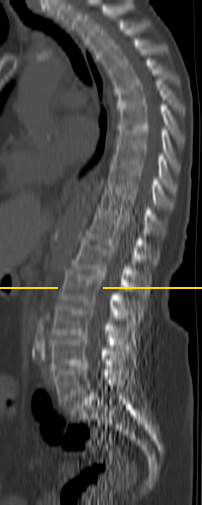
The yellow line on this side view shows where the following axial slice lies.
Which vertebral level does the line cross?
The line crosses the L2 vertebral body.
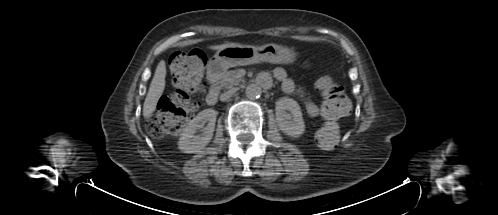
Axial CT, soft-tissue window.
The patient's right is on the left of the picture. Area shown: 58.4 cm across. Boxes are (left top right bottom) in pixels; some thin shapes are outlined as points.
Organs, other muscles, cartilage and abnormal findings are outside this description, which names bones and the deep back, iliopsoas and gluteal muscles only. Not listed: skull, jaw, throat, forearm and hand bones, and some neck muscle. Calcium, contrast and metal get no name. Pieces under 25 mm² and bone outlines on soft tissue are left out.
Structures:
- Part of L1: (234 147 257 175)
- L2 vertebra: (228 101 277 156)
- Left 8th rib: (350 72 357 79)
- Left 9th rib: (354 86 359 92)
- Left 10th rib: (356 106 359 115)
- Left 11th rib: (344 133 349 138)
- Right 8th rib: (143 71 148 78)
- Right 9th rib: (140 85 145 94)
- Right 10th rib: (136 106 139 115)
- Right 11th rib: (146 137 151 147)
- Right humerus: (34 166 57 183)
- Left deep back muscles: (253 149 305 182)
- Right deep back muscles: (186 157 239 183)
- Left psoas: (267 111 280 139)
- Right psoas: (214 121 223 144)